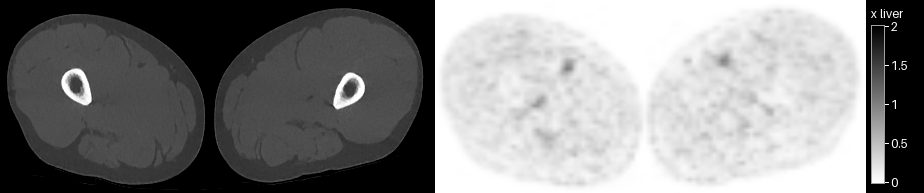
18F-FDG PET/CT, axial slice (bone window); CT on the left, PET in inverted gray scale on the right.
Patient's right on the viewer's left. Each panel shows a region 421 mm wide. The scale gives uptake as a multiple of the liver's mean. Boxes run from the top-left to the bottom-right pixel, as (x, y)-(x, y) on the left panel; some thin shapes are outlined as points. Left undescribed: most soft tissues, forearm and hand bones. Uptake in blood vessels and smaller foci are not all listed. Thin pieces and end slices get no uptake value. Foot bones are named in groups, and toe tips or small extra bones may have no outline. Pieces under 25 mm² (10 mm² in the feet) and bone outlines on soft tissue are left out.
Thigh level.
| Structure | Location | Uptake |
|---|---|---|
| left femur | (333, 71)-(366, 109) | mean uptake 0.1 times the liver's |
| right femur | (60, 67)-(91, 106) | mean uptake 0.1 times the liver's |